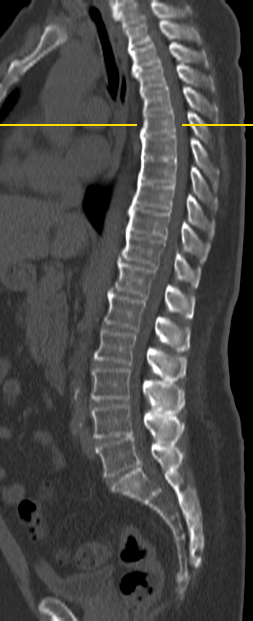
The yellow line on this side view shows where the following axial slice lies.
The slice is at T6.
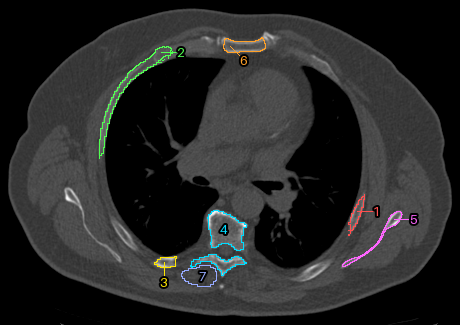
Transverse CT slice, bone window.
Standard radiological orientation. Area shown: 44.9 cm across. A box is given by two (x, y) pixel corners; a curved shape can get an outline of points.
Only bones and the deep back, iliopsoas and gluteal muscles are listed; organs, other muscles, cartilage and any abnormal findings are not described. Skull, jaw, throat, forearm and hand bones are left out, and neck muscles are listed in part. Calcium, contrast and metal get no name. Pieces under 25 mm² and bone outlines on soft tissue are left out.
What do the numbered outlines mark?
1: left 5th rib
2: right 4th rib
3: right 6th rib
4: T6 vertebra
5: left scapula
6: sternum
7: right deep back muscles
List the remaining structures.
Left 4th rib: (323, 67)-(340, 84)
Left 6th rib: (291, 261)-(329, 281)
Right 5th rib: (113, 220)-(138, 250)
Right scapula: outline (66, 187) (69, 187) (79, 199) (84, 214) (84, 222) (89, 231) (98, 241) (113, 250) (119, 256) (120, 261) (117, 260) (105, 247) (98, 243) (86, 230) (79, 208) (65, 199) (64, 189)
Left deep back muscles: (228, 268)-(264, 292)